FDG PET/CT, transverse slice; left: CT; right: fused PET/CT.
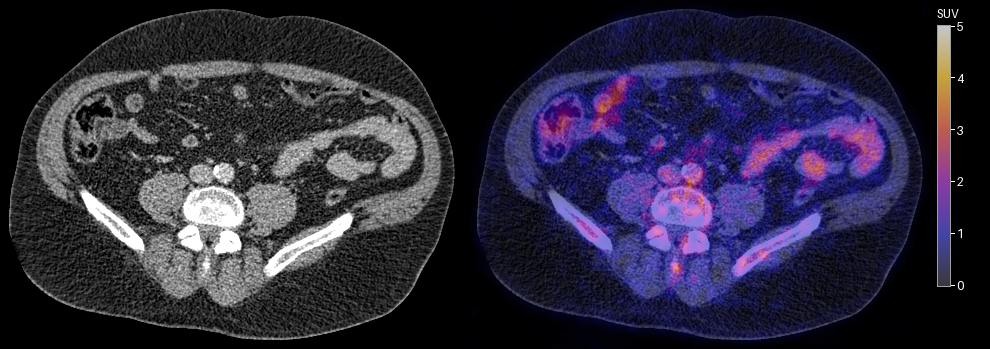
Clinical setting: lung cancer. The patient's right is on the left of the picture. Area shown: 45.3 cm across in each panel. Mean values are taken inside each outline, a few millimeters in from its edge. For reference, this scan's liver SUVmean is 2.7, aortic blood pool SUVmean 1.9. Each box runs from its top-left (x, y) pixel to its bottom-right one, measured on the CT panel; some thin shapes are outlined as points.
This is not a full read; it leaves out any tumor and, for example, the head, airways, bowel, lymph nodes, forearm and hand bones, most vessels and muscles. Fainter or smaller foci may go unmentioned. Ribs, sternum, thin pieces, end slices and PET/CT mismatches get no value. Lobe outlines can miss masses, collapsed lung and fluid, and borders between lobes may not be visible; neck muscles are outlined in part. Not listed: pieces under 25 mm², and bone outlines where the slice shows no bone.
Lower abdomen, at the iliac crests.
Outlined structures:
- Aorta: (216, 163) to (233, 182)
- Inferior vena cava: (190, 164) to (212, 182); SUVmean about 1.9, below the liver
- Left deep back muscles: (213, 254) to (261, 302); SUVmean about 0.8
- Right deep back muscles: (145, 238) to (199, 294); SUVmean about 0.8
- Left gluteus medius: (291, 244) to (336, 270)
- Left psoas: (248, 184) to (293, 231); SUVmean about 1.1
- Right psoas: (140, 174) to (186, 219); SUVmean about 1.1
- Left ilium: outline (348, 212) (352, 220) (341, 234) (302, 251) (273, 276) (267, 276) (263, 271) (280, 249) (319, 232); SUVmean about 1.6
- Right ilium: outline (82, 189) (141, 238) (144, 247) (141, 253) (126, 245) (91, 213) (83, 202); SUVmean about 1.5
- Vertebrae (parts of two levels): (183, 186) to (242, 225) and (179, 226) to (198, 237) and (222, 232) to (241, 248) and (183, 235) to (201, 250) and (216, 238) to (235, 253); SUVmean about 2.0